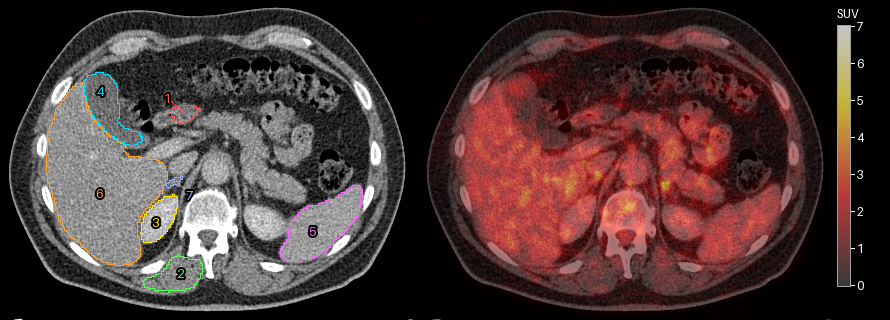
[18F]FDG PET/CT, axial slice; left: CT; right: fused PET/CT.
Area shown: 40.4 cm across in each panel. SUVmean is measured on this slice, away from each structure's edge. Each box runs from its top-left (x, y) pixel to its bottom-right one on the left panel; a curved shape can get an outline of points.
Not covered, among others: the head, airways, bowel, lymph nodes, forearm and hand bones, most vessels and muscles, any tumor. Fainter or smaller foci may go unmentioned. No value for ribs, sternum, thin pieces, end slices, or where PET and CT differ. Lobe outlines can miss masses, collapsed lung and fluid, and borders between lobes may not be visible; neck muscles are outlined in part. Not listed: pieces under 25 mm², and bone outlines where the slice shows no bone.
The slice passes through the abdomen.
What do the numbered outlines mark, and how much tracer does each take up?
1: stomach
2: right deep back muscles, SUVmean 0.9
3: right kidney, SUVmean 2.0
4: gallbladder, SUVmean 1.4
5: spleen, SUVmean 2.0
6: liver, SUVmean 2.4
7: right adrenal gland
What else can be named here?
Left adrenal gland: (241, 180) to (257, 198)
Left kidney: (243, 203) to (285, 239); SUVmean 1.9
Pancreas: outline (212, 111) (240, 114) (243, 120) (250, 120) (257, 126) (262, 132) (260, 138) (267, 146) (268, 156) (263, 159) (265, 165) (293, 177) (304, 186) (304, 201) (288, 201) (266, 193) (252, 179) (249, 166) (243, 164) (243, 146) (233, 135) (220, 128) (195, 125) (201, 116); SUVmean 2.2
Aorta: (201, 157) to (228, 184); SUVmean 2.1
Inferior vena cava: (169, 152) to (196, 175); SUVmean 2.0
Portal and splenic vein: (146, 137) to (190, 158) and (243, 165) to (251, 181); SUVmean 2.1
Left deep back muscles: (215, 253) to (277, 292); SUVmean 0.9
Vertebrae (parts of two levels): (182, 190) to (234, 255) and outline (195, 247) (203, 248) (207, 253) (218, 247) (223, 248) (223, 253) (216, 252) (212, 254) (212, 276) (205, 275) (207, 270) (205, 269) (204, 257) (200, 253) (193, 253); SUVmean 2.5
Right ribs: (52, 77) to (71, 102) and (38, 134) to (45, 155) and (43, 186) to (51, 210) and (69, 242) to (97, 264) and (140, 261) to (163, 273)
Left ribs: (354, 80) to (370, 107) and (371, 140) to (379, 162) and (365, 185) to (373, 208) and (230, 227) to (236, 236) and (329, 236) to (350, 253) and (263, 263) to (283, 270)